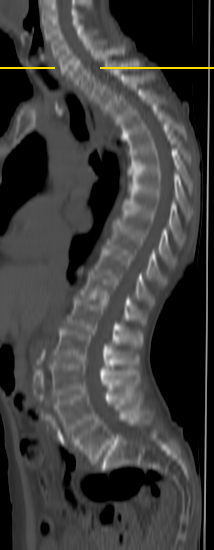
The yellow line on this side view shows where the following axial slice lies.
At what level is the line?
The slice is at C7.
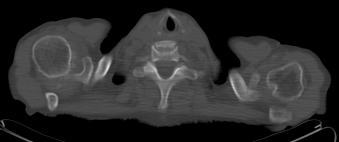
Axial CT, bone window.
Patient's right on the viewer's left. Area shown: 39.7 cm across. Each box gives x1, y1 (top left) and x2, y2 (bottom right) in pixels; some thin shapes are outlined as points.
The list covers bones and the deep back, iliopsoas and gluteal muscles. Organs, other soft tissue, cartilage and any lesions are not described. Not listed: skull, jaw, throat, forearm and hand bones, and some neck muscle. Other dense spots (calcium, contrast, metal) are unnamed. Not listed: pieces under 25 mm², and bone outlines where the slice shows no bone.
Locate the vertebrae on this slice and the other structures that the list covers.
The part of C6 is at x1=152 y1=41 x2=175 y2=47. The C7 vertebra is at x1=137 y1=47 x2=187 y2=61. Part of T1 at outline 147,62 153,63 163,79 167,79 178,65 194,70 196,78 179,79 168,92 166,106 159,109 161,91 157,82 148,75 133,74 135,68 142,67. Left clavicle: x1=231 y1=74 x2=262 y2=102. Right clavicle: x1=87 y1=58 x2=109 y2=85. Left humerus: x1=267 y1=62 x2=302 y2=100. Right humerus at x1=33 y1=35 x2=74 y2=78. Left scapula at x1=270 y1=105 x2=290 y2=120 and x1=252 y1=76 x2=257 y2=83. Right scapula at x1=60 y1=58 x2=93 y2=85 and x1=45 y1=92 x2=57 y2=108. The left deep back muscles (part) are at x1=170 y1=84 x2=189 y2=108. The right deep back muscles (part) are at x1=136 y1=79 x2=158 y2=105.